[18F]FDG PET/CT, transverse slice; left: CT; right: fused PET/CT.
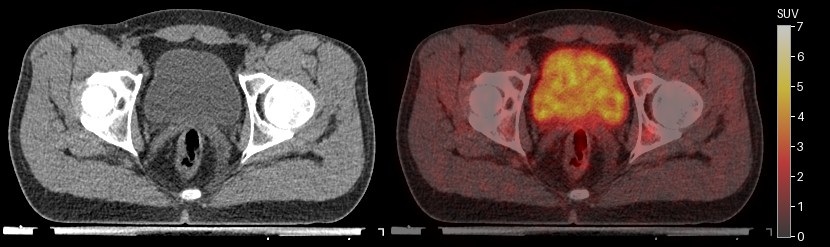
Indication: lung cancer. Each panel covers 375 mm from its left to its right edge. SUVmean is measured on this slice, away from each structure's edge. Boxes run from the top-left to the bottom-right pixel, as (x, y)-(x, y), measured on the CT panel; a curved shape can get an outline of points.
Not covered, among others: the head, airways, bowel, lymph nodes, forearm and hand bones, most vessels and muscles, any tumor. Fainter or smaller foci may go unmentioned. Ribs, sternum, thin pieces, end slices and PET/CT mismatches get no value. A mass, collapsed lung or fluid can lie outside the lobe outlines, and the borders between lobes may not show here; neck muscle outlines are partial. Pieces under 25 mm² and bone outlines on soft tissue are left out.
The slice passes through the pelvis.
| Structure | Location | Uptake |
|---|---|---|
| urinary bladder | (144, 49)-(239, 121) | peak SUV 5.4 in this picture |
| left external iliac or femoral artery | (256, 46)-(265, 56) | - |
| right external iliac or femoral artery | (122, 43)-(130, 51) | - |
| left external iliac or femoral vein | (245, 54)-(255, 68) | - |
| right external iliac or femoral vein | (129, 49)-(142, 64) | - |
| left gluteus maximus | (214, 136)-(361, 205) | SUVmean 0.6 |
| right gluteus maximus | outline (26, 119) (33, 123) (52, 149) (69, 159) (127, 169) (156, 186) (164, 194) (165, 201) (159, 205) (140, 204) (51, 187) (36, 175) (26, 159) (23, 150) | SUVmean 0.6 |
| left gluteus medius | (314, 92)-(355, 155) | SUVmean 0.8 |
| right gluteus medius | (26, 56)-(67, 147) | SUVmean 0.8 |
| left gluteus minimus | outline (322, 69) (329, 72) (332, 115) (319, 135) (312, 142) (303, 144) (303, 134) (322, 108) (325, 90) | SUVmean 0.7 |
| right gluteus minimus | outline (62, 72) (68, 104) (88, 135) (69, 127) (54, 101) (52, 88) | SUVmean 1.1 |
| left iliopsoas | (260, 42)-(304, 75) | SUVmean 0.9 |
| right iliopsoas | (79, 34)-(130, 68) | SUVmean 0.7 |
| left hip bone around the acetabulum | (238, 73)-(292, 163) | SUVmean 1.2 |
| right ilium and acetabulum | (81, 70)-(142, 155) | SUVmean 0.9 |
| coccyx or lowest sacrum | (181, 190)-(199, 199) | - |
| left femur | (264, 79)-(314, 129) | SUVmean 0.5 |
| right femur | (82, 87)-(110, 114) | SUVmean 0.5 |
Increased uptake in or close to the urinary bladder lies at (147, 97)-(153, 101), (149, 55)-(224, 117) and (210, 91)-(235, 119); highest among them: peak SUV 5.4 in this picture.